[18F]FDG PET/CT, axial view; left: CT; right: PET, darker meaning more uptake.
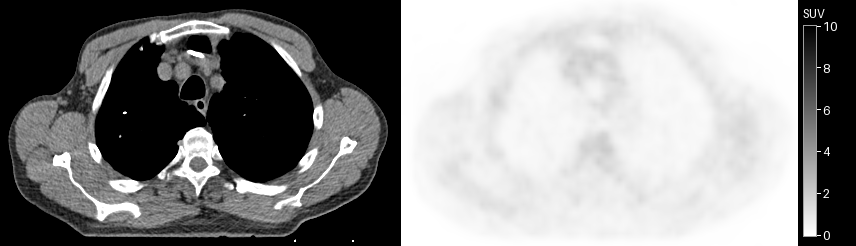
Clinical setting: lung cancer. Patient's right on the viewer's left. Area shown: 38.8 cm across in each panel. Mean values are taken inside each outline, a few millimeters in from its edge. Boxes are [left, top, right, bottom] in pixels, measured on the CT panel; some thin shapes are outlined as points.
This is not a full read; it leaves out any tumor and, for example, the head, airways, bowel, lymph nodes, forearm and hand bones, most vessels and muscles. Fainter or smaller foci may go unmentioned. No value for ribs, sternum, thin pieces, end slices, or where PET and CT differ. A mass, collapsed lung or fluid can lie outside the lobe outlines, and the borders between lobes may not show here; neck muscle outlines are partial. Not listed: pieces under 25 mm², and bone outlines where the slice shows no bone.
Thoracic level.
| Structure | Location | Uptake |
|---|---|---|
| left upper lobe | [207, 35, 312, 180] and [190, 37, 210, 51] | SUVmean 0.4 |
| right upper lobe | [96, 44, 204, 179] | SUVmean 0.4 |
| left deep back muscles | [205, 178, 237, 203] | SUVmean 0.7 |
| right deep back muscles | [161, 178, 193, 203] | SUVmean 0.8 |
| left scapula | outline 344,137 353,140 355,146 350,152 339,156 314,187 309,186 304,190 300,204 276,207 279,201 295,195 320,177 338,153 | SUVmean 1.2 |
| right scapula | outline 65,152 70,157 74,181 87,194 109,204 134,203 139,216 137,218 129,210 116,210 99,219 96,206 71,180 68,171 53,164 54,157 | SUVmean 1.0 |
| sternum | [161, 20, 227, 41] | - |
| vertebrae (parts of two levels) | [184, 127, 210, 142] and outline 208,140 212,144 210,160 218,173 208,177 198,193 186,176 174,174 167,179 168,172 184,163 185,144 189,146 | SUVmean 1.1 |
| right ribs | [93, 70, 110, 111] and [90, 144, 100, 162] and [171, 148, 182, 164] and [158, 168, 166, 177] and [110, 180, 143, 191] | - |
| left ribs | [274, 46, 300, 76] and [313, 107, 321, 128] and [213, 146, 220, 158] and [299, 150, 315, 173] and [235, 180, 284, 194] | - |